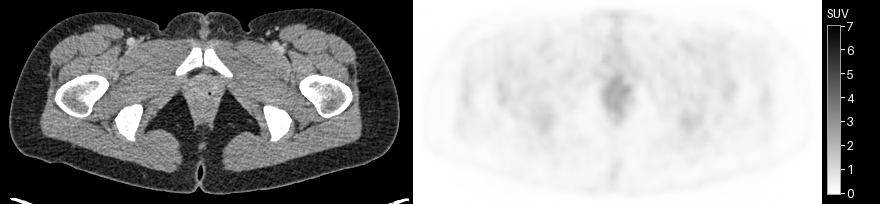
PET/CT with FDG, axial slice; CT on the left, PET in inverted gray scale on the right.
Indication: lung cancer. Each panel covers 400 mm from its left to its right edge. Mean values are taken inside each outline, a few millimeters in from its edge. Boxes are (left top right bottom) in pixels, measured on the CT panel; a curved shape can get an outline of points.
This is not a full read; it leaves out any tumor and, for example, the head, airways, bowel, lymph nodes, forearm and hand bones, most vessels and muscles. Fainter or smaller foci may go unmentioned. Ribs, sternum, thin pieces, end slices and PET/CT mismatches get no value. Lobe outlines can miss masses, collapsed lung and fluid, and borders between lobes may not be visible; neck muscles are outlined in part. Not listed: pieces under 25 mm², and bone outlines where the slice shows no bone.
The slice passes through the pelvis.
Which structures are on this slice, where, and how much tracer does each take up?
The left gluteus maximus is at (227 110 360 171), SUVmean 0.4. Right gluteus maximus, (45 112 178 168), SUVmean 0.4. The left iliopsoas is at (291 54 310 73). The right iliopsoas is at (94 47 119 73), SUVmean 0.7. Left ischium, (264 106 290 140), SUVmean 1.1. The left pubic bone is at (204 47 232 77). Right ischium, (116 104 143 139), SUVmean 1.1. Right pubic bone (176 47 201 76): SUVmean 1.2. The left femur is at (299 75 351 117), SUVmean 0.5. Right femur, (56 75 108 117), SUVmean 0.6.